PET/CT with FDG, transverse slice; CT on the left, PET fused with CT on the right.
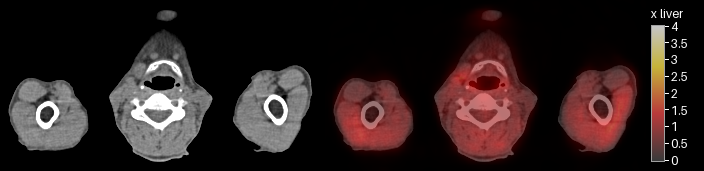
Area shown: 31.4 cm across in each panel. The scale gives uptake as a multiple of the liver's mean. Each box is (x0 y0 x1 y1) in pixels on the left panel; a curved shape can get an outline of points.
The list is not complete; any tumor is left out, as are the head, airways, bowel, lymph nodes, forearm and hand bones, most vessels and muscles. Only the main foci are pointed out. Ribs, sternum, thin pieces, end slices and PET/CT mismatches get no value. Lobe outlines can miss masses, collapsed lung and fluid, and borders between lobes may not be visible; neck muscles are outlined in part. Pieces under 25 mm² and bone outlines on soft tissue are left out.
Level of the middle cervical spine.
Anatomy and uptake:
Left humerus: (264 94 287 125); mean uptake 0.5 times the liver's
Right humerus: (36 101 58 128); mean uptake 0.5 times the liver's
Cervical vertebra: (132 94 185 128); mean uptake 1.0 times the liver's
There is a focus of increased uptake in the middle of the neck, right of the midline, in front of the spine (peak uptake 1.6 times the liver's mean), at (131 74 140 81). A focus of increased uptake lies in the left arm or shoulder, at (277 97 301 136); peak uptake 1.6 times the liver's mean. A focus of increased uptake lies in the right arm or shoulder, at (28 119 41 140); peak uptake 1.5 times the liver's mean.